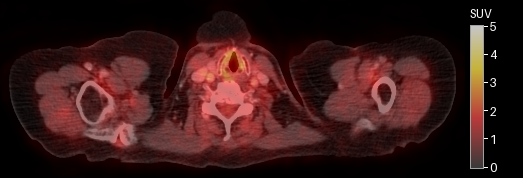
PET/CT with FDG, axial view; PET fused with CT.
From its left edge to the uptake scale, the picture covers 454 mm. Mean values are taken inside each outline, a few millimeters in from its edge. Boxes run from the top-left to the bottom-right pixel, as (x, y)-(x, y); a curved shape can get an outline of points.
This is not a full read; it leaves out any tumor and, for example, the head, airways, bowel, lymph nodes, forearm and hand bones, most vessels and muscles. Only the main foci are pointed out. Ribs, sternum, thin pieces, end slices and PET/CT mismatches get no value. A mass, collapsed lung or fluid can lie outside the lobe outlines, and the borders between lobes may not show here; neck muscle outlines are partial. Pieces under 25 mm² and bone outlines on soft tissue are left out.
Level of the lower cervical spine.
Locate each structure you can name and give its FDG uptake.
Right thyroid lobe at (207, 61)-(216, 73). Left deep back muscles (part) (234, 119)-(259, 141): SUVmean 1.3. The right deep back muscles (part) are at (196, 119)-(219, 139), SUVmean 1.3. The right clavicle is at (118, 124)-(135, 144). The left humerus is at (372, 76)-(395, 113), SUVmean 0.8. Right humerus, (77, 81)-(114, 126), SUVmean 0.7. Left scapula: (363, 121)-(372, 128). Right scapula, (86, 119)-(118, 141), SUVmean 0.7. Cervical vertebrae (parts of two levels), outline (225, 82) (236, 83) (242, 93) (252, 90) (252, 98) (258, 101) (249, 101) (250, 96) (243, 95) (241, 102) (213, 103) (223, 117) (232, 117) (239, 110) (252, 110) (232, 120) (225, 139) (225, 122) (202, 110) (203, 105) (211, 102) (211, 93) (203, 87) (215, 91) (219, 83) and (200, 96)-(207, 102) and (239, 103)-(252, 109), SUVmean 1.5.